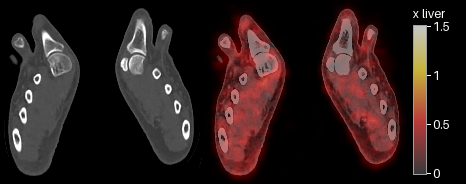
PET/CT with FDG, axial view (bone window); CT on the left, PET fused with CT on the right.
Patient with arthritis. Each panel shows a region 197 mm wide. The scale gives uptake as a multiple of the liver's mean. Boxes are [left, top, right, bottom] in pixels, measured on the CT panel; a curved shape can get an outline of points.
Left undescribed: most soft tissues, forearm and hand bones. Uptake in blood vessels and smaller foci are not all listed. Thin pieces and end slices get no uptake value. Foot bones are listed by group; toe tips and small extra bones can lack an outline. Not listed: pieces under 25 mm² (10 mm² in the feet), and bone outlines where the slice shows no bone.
The slice passes through the ankles or feet.
On this slice:
- Left metatarsals: [122, 54, 146, 74] and [182, 118, 190, 142] and [174, 98, 181, 114] and [151, 68, 161, 79] and [165, 83, 172, 96]; about 0.1 x liver
- Right metatarsals: [47, 49, 70, 76] and [19, 89, 32, 127] and [11, 128, 21, 154] and [33, 72, 41, 85]; about 0.2 x liver
- Left toe bones: [127, 17, 146, 53] and [164, 29, 167, 34]; about 0.1 x liver
- Right toe bones: [42, 31, 63, 54] and [16, 37, 23, 45]